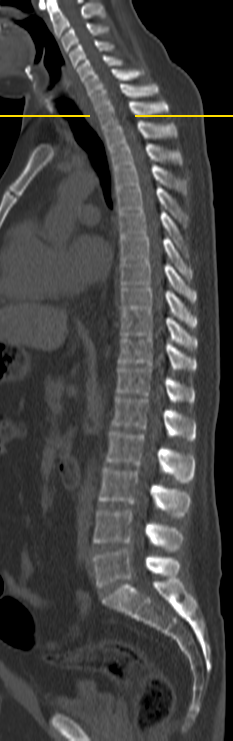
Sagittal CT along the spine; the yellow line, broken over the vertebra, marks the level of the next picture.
The line runs through the body of T1.
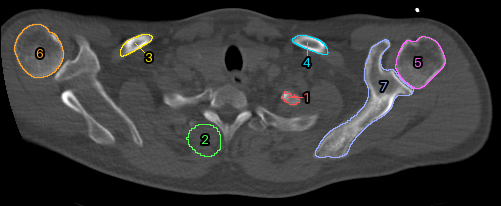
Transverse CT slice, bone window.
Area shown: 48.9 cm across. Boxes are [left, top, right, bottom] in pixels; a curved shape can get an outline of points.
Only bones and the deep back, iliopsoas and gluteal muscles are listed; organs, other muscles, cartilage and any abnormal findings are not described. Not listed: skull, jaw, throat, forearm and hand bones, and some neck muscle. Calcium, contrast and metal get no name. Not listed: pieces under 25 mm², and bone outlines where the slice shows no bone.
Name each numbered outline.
1: left 1st rib
2: right deep back muscles
3: right clavicle
4: left clavicle
5: left humerus
6: right humerus
7: left scapula
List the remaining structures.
T1 vertebra: [211, 85, 247, 107] and outline 206,110 217,114 223,123 228,125 233,124 237,116 248,118 236,128 226,144 220,127 203,115 203,111
Part of T2: [249, 119, 265, 130] and [238, 111, 250, 116]
Left 2nd rib: [256, 107, 316, 130]
Right 1st rib: [164, 91, 208, 107]
Right scapula: outline 76,36 83,37 95,54 99,68 94,79 133,123 141,138 140,145 134,143 125,120 93,88 79,84 76,95 86,111 112,133 113,143 93,139 83,116 61,100 61,93 70,84 54,81 53,76 65,61 78,55 80,46
Left deep back muscles: [235, 128, 268, 159]